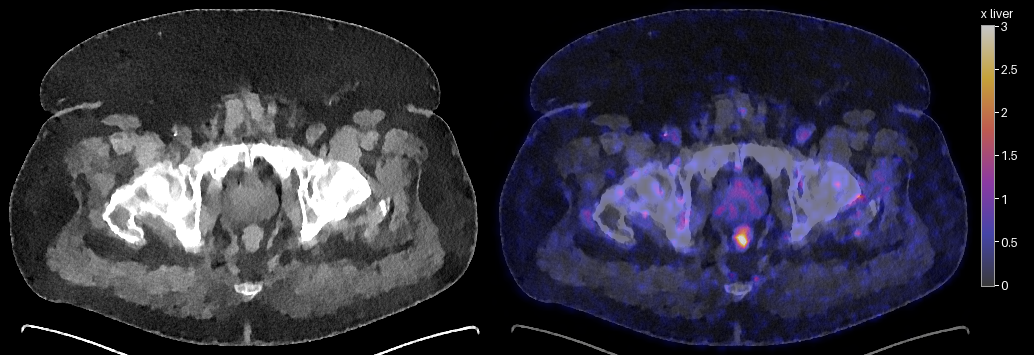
PET/CT with FDG, transverse slice; CT on the left, PET fused with CT on the right.
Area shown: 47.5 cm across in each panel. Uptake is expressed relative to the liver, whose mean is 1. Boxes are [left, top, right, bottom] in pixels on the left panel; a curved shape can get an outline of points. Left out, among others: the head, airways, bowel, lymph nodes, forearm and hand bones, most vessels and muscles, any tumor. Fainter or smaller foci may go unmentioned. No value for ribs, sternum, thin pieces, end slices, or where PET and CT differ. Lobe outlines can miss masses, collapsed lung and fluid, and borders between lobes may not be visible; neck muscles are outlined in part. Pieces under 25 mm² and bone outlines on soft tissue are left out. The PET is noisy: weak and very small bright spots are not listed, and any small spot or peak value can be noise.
Pelvis.
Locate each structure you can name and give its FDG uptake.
| Structure | Location | Uptake |
|---|---|---|
| left femoral artery | [317, 125, 326, 133] | - |
| right femoral artery | [171, 128, 178, 136] | - |
| left femoral vein | [305, 126, 318, 142] | - |
| right femoral vein | [179, 128, 190, 144] | - |
| left gluteus maximus | [274, 225, 438, 314] | mean uptake 0.2 times the liver's |
| right gluteus maximus | [54, 237, 224, 316] | mean uptake 0.2 times the liver's |
| left iliopsoas | [330, 129, 364, 168] | mean uptake 0.2 times the liver's |
| right iliopsoas | [134, 135, 166, 164] | mean uptake 0.2 times the liver's |
| left hip bone | outline 260,142 287,148 306,161 322,159 319,169 308,181 308,193 321,204 346,208 346,215 324,224 308,241 301,241 303,213 297,173 292,170 288,178 283,178 267,161 257,156 252,160 252,145 | mean uptake 0.3 times the liver's |
| right acetabulum, ischium and pubic bone | outline 241,142 247,147 244,160 229,167 221,180 203,180 199,185 199,241 196,246 183,246 174,228 160,215 179,207 194,195 188,176 180,165 193,167 209,151 | mean uptake 0.4 times the liver's |
| coccyx or lowest sacrum | [235, 283, 260, 295] | - |
| left femur | [314, 161, 376, 213] and [378, 197, 388, 216] | mean uptake 0.3 times the liver's |
| right femur | [103, 162, 185, 242] | mean uptake 0.3 times the liver's |
Further areas of uptake in the abdomen or pelvis: [246, 233, 256, 246]; peak above 3 times the liver's mean, the top of the scale.